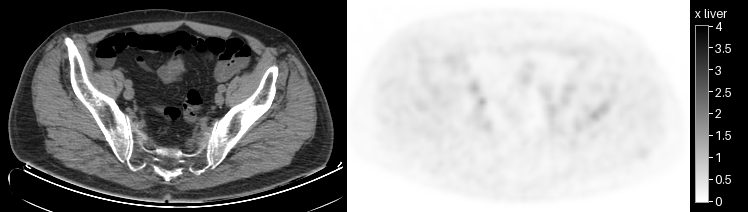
PET/CT with FDG, transverse slice; CT on the left, PET in inverted gray scale on the right.
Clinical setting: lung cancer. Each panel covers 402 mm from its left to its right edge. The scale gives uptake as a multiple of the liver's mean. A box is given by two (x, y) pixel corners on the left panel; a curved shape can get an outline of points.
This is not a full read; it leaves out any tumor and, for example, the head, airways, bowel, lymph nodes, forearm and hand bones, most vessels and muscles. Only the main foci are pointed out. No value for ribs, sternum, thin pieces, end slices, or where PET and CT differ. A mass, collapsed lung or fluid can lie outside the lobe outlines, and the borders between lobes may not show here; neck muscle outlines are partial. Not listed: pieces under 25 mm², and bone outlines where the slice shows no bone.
Pelvic level.
Anatomy and uptake:
- Left iliac artery: (217, 85)-(224, 92)
- Right iliac artery: (124, 80)-(131, 87)
- Left iliac vein: (214, 92)-(223, 104)
- Right iliac vein: (123, 88)-(133, 99)
- Left deep back muscles: (178, 174)-(195, 186)
- Right deep back muscles: (136, 169)-(159, 184); mean uptake 0.2 times the liver's
- Left gluteus maximus: (207, 141)-(297, 184); mean uptake 0.3 times the liver's
- Right gluteus maximus: (46, 128)-(130, 183); mean uptake 0.3 times the liver's
- Left gluteus medius: (246, 75)-(313, 142); mean uptake 0.3 times the liver's
- Right gluteus medius: (33, 58)-(97, 134); mean uptake 0.4 times the liver's
- Left gluteus minimus: outline (283, 68) (289, 69) (292, 74) (284, 102) (274, 114) (255, 124) (256, 119) (273, 102) (279, 72); mean uptake 0.3 times the liver's
- Right gluteus minimus: outline (59, 50) (65, 54) (69, 80) (86, 111) (71, 101) (61, 84) (56, 61); mean uptake 0.3 times the liver's
- Left iliopsoas: (224, 53)-(272, 105); mean uptake 0.4 times the liver's
- Right iliopsoas: (82, 51)-(122, 96); mean uptake 0.4 times the liver's
- Left ilium: outline (273, 66) (277, 69) (277, 76) (269, 107) (246, 129) (223, 159) (213, 166) (210, 148) (217, 124) (231, 109) (257, 90) (265, 74); mean uptake 0.6 times the liver's
- Right ilium: outline (66, 38) (75, 46) (90, 84) (110, 98) (125, 119) (129, 143) (126, 153) (119, 158) (95, 118) (73, 89); mean uptake 0.4 times the liver's
- Sacrum: outline (127, 119) (134, 130) (144, 135) (141, 145) (149, 152) (163, 148) (185, 155) (195, 154) (207, 142) (207, 136) (216, 125) (209, 148) (211, 164) (197, 174) (181, 163) (181, 172) (168, 180) (155, 171) (153, 166) (156, 162) (151, 158) (141, 168) (131, 169) (126, 160) (130, 147); mean uptake 0.2 times the liver's